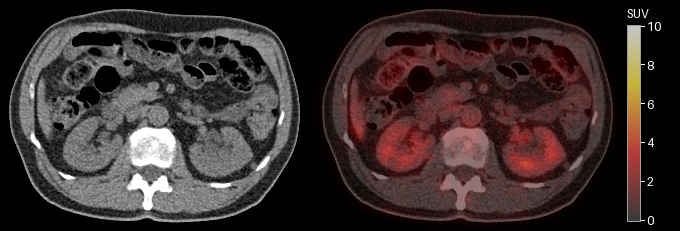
18F-FDG PET/CT, transverse slice; CT on the left, PET fused with CT on the right.
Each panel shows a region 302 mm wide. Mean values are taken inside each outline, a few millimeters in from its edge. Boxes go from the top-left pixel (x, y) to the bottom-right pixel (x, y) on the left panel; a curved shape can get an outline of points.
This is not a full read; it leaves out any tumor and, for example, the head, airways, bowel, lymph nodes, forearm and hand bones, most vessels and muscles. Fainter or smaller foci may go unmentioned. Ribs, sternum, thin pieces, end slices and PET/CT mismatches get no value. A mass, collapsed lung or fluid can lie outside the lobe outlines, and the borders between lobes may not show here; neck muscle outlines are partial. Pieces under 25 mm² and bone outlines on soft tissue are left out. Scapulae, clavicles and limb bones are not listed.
Abdomen.
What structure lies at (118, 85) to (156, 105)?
Pancreas, SUVmean 1.5.
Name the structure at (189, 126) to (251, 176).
Left kidney, SUVmean 2.5.
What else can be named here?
Right kidney: (63, 117) to (120, 170); SUVmean 2.5
Right ribs: (30, 83) to (34, 96) and (30, 133) to (39, 147) and (60, 173) to (72, 178)
Vertebrae (parts of two levels): (130, 128) to (175, 167) and (127, 174) to (140, 189) and (159, 176) to (172, 192) and (135, 181) to (163, 209)
Left ribs: (257, 156) to (268, 170) and (212, 183) to (229, 187)
Left psoas: (177, 151) to (186, 173)
Left deep back muscles: (155, 183) to (223, 212); SUVmean 0.6
Aorta: (149, 105) to (168, 125); SUVmean 1.5
Right deep back muscles: (67, 182) to (140, 209); SUVmean 0.5
Liver: (37, 80) to (51, 136); SUVmean 1.8
Inferior vena cava: (126, 106) to (143, 121)
Right psoas: (114, 149) to (126, 173)
Increased uptake in or close to the left kidney lies at (208, 162) to (215, 165); peak SUV 4.5 in this picture.